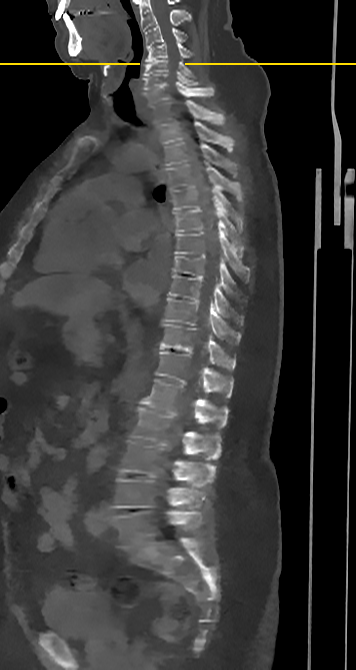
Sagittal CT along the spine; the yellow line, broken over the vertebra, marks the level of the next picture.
The slice is at C5.
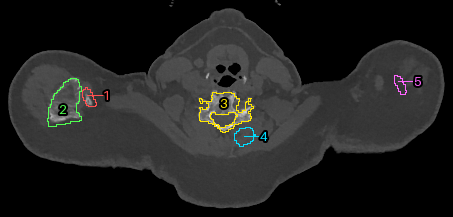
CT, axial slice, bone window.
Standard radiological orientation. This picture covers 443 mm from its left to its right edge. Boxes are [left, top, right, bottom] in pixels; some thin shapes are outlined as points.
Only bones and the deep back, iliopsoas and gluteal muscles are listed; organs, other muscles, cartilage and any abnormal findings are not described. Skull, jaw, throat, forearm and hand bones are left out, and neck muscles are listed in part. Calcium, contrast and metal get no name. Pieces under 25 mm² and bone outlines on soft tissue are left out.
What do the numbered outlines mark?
1: right clavicle
2: right scapula
3: C5 vertebra
4: left deep back muscles (part)
5: left scapula